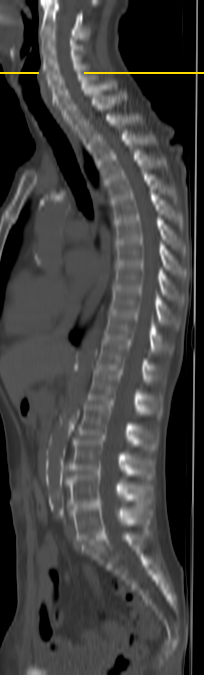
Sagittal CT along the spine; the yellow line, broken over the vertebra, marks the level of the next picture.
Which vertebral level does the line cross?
The line crosses the C5 vertebral body.
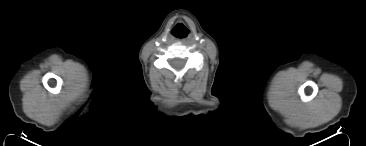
Transverse CT slice, soft-tissue window.
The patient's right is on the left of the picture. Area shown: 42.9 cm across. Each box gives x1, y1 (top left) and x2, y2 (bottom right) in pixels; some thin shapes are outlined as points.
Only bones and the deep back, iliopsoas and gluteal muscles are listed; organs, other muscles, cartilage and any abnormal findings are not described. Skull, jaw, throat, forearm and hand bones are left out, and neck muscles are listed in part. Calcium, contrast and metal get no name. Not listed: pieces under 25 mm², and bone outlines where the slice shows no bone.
| Structure | Location |
|---|---|
| C5 vertebra | x1=155 y1=45 x2=201 y2=81 |
| left humerus | x1=299 y1=81 x2=317 y2=101 |
| right humerus | x1=43 y1=73 x2=61 y2=93 |